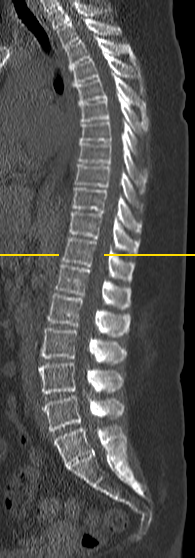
Sagittal CT along the spine; the yellow line, broken over the vertebra, marks the level of the next picture.
The slice is at T12.
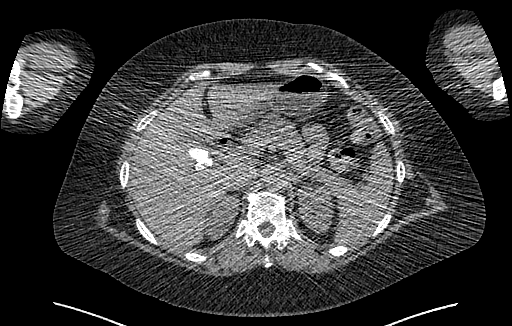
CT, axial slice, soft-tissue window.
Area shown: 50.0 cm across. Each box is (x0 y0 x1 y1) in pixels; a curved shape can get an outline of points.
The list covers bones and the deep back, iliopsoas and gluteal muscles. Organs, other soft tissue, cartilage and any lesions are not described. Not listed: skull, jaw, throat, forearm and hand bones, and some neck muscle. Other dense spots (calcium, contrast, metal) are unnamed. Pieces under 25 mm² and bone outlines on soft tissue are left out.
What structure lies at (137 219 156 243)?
Right 10th rib.
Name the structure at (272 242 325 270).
Left deep back muscles.
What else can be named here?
Left 11th rib: (331 247 347 255)
Right deep back muscles: (212 242 262 270)
Left 12th rib: (286 222 299 238)
Right 12th rib: (236 221 246 236)
Left 9th rib: (398 162 404 181)
Left humerus: (492 76 505 99)
Right 8th rib: (137 111 154 129)
Left 10th rib: (374 214 390 234)
Left 8th rib: (380 114 393 132)
T12 vertebra: (245 191 286 247)
Right 11th rib: (186 253 205 260)
Right 9th rib: (120 162 128 187)
Right humerus: (6 65 22 117)